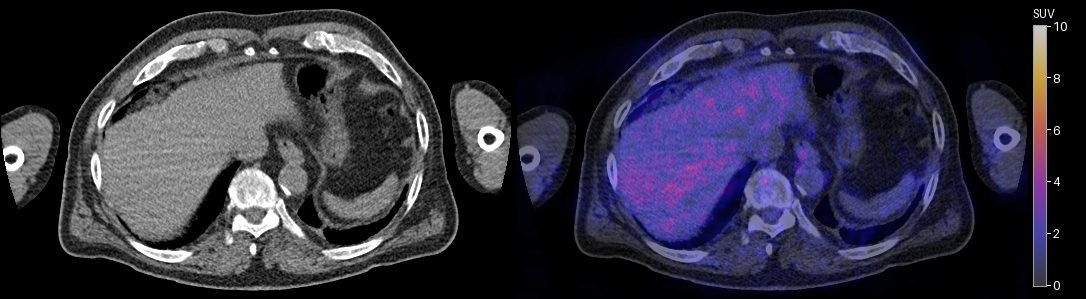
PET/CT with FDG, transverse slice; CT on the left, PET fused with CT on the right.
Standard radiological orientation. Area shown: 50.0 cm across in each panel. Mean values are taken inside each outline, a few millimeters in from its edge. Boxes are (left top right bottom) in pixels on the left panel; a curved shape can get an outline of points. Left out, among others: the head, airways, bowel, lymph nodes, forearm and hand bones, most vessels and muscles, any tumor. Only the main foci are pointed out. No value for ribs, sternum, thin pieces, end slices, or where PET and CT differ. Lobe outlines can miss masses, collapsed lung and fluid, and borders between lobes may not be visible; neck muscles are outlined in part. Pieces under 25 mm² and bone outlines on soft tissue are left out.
Level of the lung bases and upper abdomen.
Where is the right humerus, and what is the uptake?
At (3 146 23 170); SUVmean 0.6.
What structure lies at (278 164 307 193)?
Aorta, SUVmean 1.5, below the liver.
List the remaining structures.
Right lower lobe: outline 234,163 239,163 228,181 219,211 196,237 189,230 211,197 215,183 and (157 238 181 248)
Right deep back muscles: (200 234 248 270); SUVmean 0.9
Left deep back muscles: (261 232 313 268); SUVmean 0.6
Inferior vena cava: (231 132 268 160); SUVmean 1.3, below the liver
Left humerus: (478 126 503 151); SUVmean 1.2
Liver: (103 63 297 236); SUVmean 2.4
Right ribs: (134 58 163 85) and (98 101 114 128) and (92 155 100 190) and (132 243 191 260)
Left lower lobe: outline 405,188 404,199 387,224 365,239 338,244 324,236 324,228 356,228 384,218 397,204 and (298 198 320 227)
Vertebrae (parts of three levels): (257 172 273 188) and (231 191 260 208) and (263 211 277 220) and (235 215 245 220) and (232 218 277 236) and (224 232 233 244) and (251 243 254 253)
Spleen: (324 175 397 217)
Left ribs: (380 58 400 85) and (417 112 427 151) and (405 175 420 214) and outline 280,202 283,203 286,212 303,232 306,239 293,233 281,218 277,211 and (321 240 380 257)
Stomach: (295 63 348 163); SUVmean 0.7, well below the liver